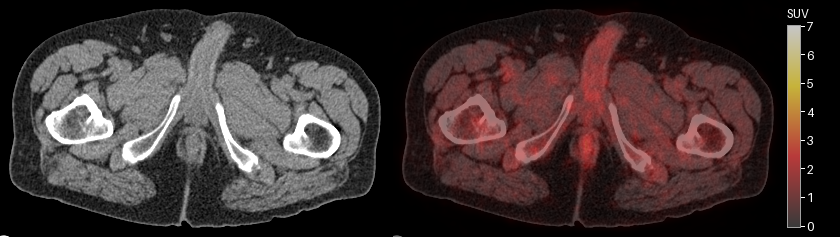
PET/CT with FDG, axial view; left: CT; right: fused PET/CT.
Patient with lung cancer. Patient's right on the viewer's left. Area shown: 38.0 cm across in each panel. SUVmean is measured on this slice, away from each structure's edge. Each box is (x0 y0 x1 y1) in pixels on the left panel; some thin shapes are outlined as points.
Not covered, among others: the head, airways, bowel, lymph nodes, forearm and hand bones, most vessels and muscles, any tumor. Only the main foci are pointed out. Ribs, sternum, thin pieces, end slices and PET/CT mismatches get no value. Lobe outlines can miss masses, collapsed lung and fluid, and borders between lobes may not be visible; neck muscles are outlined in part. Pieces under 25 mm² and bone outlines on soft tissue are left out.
Pelvis.
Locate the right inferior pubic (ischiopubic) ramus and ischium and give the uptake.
Outline 176,95 179,95 179,102 175,114 152,151 136,162 123,159 125,143 155,130 165,119 169,104; SUVmean about 1.4.
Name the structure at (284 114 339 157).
Left femur, SUVmean about 1.1.
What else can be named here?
Left inferior pubic (ischiopubic) ramus and ischium: outline 217,101 222,106 225,125 232,139 258,158 258,165 250,171 240,168 231,157 217,119; SUVmean about 1.3
Right femur: (46 94 112 143); SUVmean about 1.2
Right gluteus maximus: (45 155 152 202); SUVmean about 0.7
Left gluteus maximus: (225 170 338 209); SUVmean about 0.6
Right iliopsoas: (86 84 99 100)